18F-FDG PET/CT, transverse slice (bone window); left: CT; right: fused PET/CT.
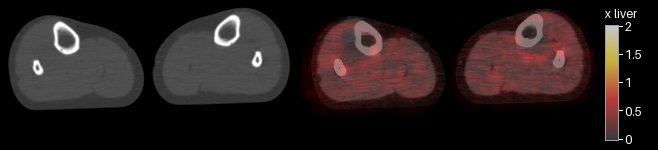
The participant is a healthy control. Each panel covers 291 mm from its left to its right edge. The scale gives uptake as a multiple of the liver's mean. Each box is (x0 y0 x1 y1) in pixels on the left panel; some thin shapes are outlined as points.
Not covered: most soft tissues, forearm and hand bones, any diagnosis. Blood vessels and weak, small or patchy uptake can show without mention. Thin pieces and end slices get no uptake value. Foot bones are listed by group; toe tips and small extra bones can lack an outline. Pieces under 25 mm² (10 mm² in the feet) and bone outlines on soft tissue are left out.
The slice passes through the lower legs.
| Structure | Location | Uptake |
|---|---|---|
| left fibula | (251 50 262 67) | - |
| right fibula | (32 59 43 75) | - |
| left tibia | (213 14 240 47) | mean uptake 0.1 times the liver's |
| right tibia | (52 21 79 55) | mean uptake 0.2 times the liver's |